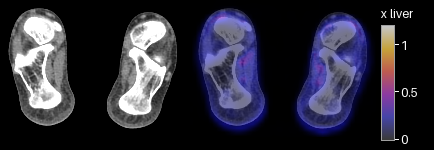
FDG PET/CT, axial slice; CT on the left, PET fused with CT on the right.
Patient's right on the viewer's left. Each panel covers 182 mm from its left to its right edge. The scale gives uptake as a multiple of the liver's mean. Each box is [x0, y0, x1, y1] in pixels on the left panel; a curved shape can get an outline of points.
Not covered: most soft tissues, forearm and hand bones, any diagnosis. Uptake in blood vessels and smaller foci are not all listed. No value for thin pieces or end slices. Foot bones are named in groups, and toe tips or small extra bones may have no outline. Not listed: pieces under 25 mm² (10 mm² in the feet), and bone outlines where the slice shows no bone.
The slice passes through the ankles or feet.
| Structure | Location | Uptake |
|---|---|---|
| left tarsal bones | [119, 21, 166, 114] | about 0.1 x liver |
| right tarsal bones | [15, 16, 60, 108] | about 0.1 x liver |